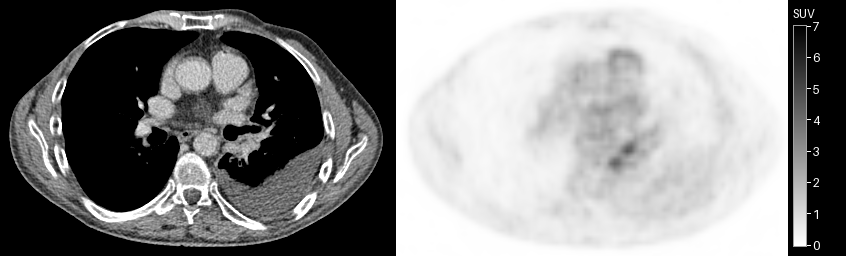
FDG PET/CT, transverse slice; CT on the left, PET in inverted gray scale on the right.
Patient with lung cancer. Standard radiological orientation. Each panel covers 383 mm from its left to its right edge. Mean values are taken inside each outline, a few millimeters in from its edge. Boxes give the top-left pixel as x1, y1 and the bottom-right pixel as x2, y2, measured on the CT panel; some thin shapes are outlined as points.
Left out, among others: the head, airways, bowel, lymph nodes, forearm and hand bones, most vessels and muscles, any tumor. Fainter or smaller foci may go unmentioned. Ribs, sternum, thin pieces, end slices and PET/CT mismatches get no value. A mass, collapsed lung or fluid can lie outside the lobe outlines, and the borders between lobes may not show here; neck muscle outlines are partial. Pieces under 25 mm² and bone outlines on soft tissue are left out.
Thoracic level.
Lower lobe of the left lung at x1=218 y1=151 x2=266 y2=186. The lower lobe of the right lung is at x1=64 y1=125 x2=178 y2=210, mean SUV 0.4. Middle lobe of the right lung x1=71 y1=74 x2=158 y2=131: mean SUV 0.3. Upper lobe of the left lung x1=222 y1=32 x2=323 y2=181: mean SUV 0.5. Upper lobe of the right lung outline 131,28 195,32 197,36 169,55 160,66 160,74 97,82 76,103 70,124 64,125 62,98 68,78 82,55 105,35: mean SUV 0.2. Right atrium at x1=162 y1=61 x2=173 y2=80. The aorta is at x1=174 y1=60 x2=210 y2=91 and x1=193 y1=132 x2=217 y2=156, mean SUV 1.8. Pulmonary trunk, x1=213 y1=52 x2=246 y2=91, mean SUV 1.8. Pulmonary artery at x1=145 y1=118 x2=158 y2=127. Left paraspinal muscles, x1=196 y1=211 x2=237 y2=234, mean SUV 0.6. Right paraspinal muscles x1=144 y1=209 x2=184 y2=230: mean SUV 0.7. Left scapula: outline 364,138 366,140 364,147 351,160 342,176 335,180 348,150. The right scapula is at outline 31,121 45,140 47,157 55,173 54,175 47,168 41,145 30,130 29,123. The sternum is at x1=180 y1=15 x2=214 y2=28. Vertebrae (parts of two levels) at x1=176 y1=154 x2=207 y2=176 and x1=171 y1=185 x2=187 y2=204 and x1=198 y1=188 x2=210 y2=204 and x1=158 y1=202 x2=172 y2=213 and x1=184 y1=209 x2=198 y2=219. The right ribs are at x1=85 y1=23 x2=120 y2=47 and x1=53 y1=81 x2=66 y2=102 and x1=50 y1=117 x2=61 y2=134 and x1=54 y1=146 x2=67 y2=174 and outline 171,180 174,190 154,210 141,216 105,221 85,204 87,200 110,212 135,211 160,195. Left ribs: x1=282 y1=43 x2=320 y2=84 and x1=324 y1=112 x2=334 y2=137 and x1=319 y1=160 x2=330 y2=182 and outline 213,183 221,197 236,211 267,227 253,229 226,216 210,194 and x1=293 y1=194 x2=315 y2=219.
There is a focus of increased uptake in the chest, left of the midline, next to the lower lobe of the left lung (SUV up to 4.6 here), at x1=212 y1=138 x2=241 y2=171.